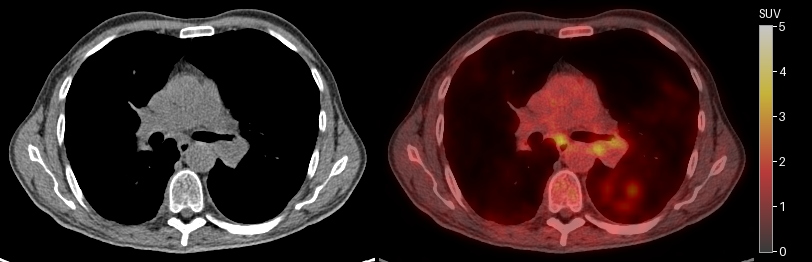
18F-FDG PET/CT, transverse slice; CT on the left, PET fused with CT on the right.
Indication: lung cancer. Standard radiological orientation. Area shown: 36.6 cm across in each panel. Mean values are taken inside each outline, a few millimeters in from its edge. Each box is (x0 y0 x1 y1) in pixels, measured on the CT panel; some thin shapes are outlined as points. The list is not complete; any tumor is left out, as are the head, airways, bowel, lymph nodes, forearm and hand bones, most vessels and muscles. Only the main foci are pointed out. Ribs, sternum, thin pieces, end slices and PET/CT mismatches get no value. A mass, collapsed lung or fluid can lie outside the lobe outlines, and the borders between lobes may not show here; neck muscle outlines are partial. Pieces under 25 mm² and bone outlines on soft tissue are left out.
Thoracic level.
Lower lobe of the left lung, (208 159 268 222), mean SUV 1.3. The lower lobe of the right lung is at (78 136 179 223), mean SUV 0.5. Middle lobe of the right lung: (86 124 121 160). Upper lobe of the left lung (235 64 319 217): mean SUV 0.6. The upper lobe of the right lung is at (65 32 188 180), mean SUV 0.3. Aorta, (185 142 216 172) and (168 78 196 101), mean SUV 1.6. Pulmonary artery (140 78 222 137) and (228 150 236 158): mean SUV 1.6. The left paraspinal muscles are at (191 227 228 245), mean SUV 1.2. Right paraspinal muscles (149 227 179 243): mean SUV 1.2. The left scapula is at outline 344,156 347,159 343,169 327,180 313,201 297,208 298,204 313,196 316,189 328,177 335,163. Right scapula: outline 30,145 38,150 43,163 57,183 59,193 67,200 72,201 73,208 56,193 54,181 44,167 30,158 28,151. Sternum: (180 25 213 37). Vertebrae (parts of two levels), (169 170 202 212) and (168 218 205 234) and (182 235 187 245), mean SUV 1.8. Right ribs: (85 38 111 57) and (60 78 70 98) and (57 115 64 145) and (66 167 85 208). The left ribs are at (271 32 296 51) and (312 69 322 89) and (319 112 325 131) and (308 152 318 177) and outline 207,214 221,222 238,226 261,226 276,219 278,222 262,232 234,233 207,218.
Focal uptake in the chest, near the midline, next to the lower lobe of the right lung and the pulmonary artery, at (175 135 187 145): SUV up to 3.5 here. Focal uptake in the chest, left of the midline, next to the aorta, at (215 143 225 154): SUV up to 3.4 here. A focus of increased uptake lies in the chest, left of the midline, at (230 139 241 146); SUV up to 3.0 here.